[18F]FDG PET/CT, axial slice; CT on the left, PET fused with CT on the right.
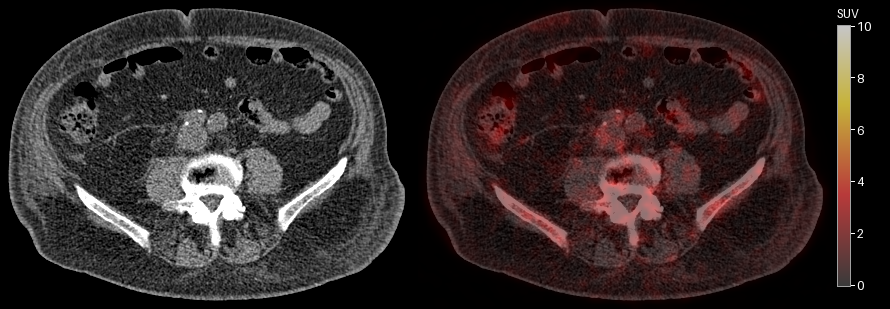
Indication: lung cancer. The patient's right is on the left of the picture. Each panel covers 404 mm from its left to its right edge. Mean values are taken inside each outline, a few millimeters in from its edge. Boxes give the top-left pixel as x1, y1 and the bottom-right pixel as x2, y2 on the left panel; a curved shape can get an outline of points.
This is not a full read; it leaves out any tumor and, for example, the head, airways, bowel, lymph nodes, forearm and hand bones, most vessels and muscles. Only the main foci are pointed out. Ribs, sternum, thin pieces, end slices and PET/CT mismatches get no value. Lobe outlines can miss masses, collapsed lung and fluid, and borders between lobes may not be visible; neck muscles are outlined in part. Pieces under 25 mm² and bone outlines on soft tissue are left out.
Level of the iliac crests.
Anatomy and uptake:
- Left common iliac artery: x1=208 y1=113 x2=225 y2=134; SUVmean 1.2
- Right iliac artery: x1=183 y1=110 x2=205 y2=127; SUVmean 1.4
- Right common iliac vein: x1=177 y1=130 x2=191 y2=147
- Left deep back muscles: x1=221 y1=222 x2=273 y2=261; SUVmean 0.7
- Right deep back muscles: x1=155 y1=221 x2=208 y2=266; SUVmean 0.7
- Right gluteus medius: x1=81 y1=210 x2=120 y2=234
- Left psoas: x1=244 y1=148 x2=280 y2=192; SUVmean 1.0
- Right psoas: x1=148 y1=158 x2=180 y2=201; SUVmean 0.9
- Left ilium: outline 341,158 347,158 344,172 331,186 301,207 283,231 278,226 278,208 324,178; SUVmean 1.9
- Right ilium: outline 75,184 118,215 147,230 148,247 141,246 119,226 87,207 78,197; SUVmean 2.0
- Vertebrae (parts of two levels): outline 211,156 223,156 236,161 242,168 240,180 235,177 234,171 223,163 214,161 213,163 195,164 195,162 205,161 and outline 183,178 191,184 203,182 227,187 239,198 243,209 221,209 214,221 213,232 208,212 203,209 193,214 187,209 166,209 166,202 186,197 181,186 and x1=223 y1=210 x2=240 y2=218 and x1=194 y1=212 x2=208 y2=223 and x1=212 y1=230 x2=219 y2=244; SUVmean 1.7